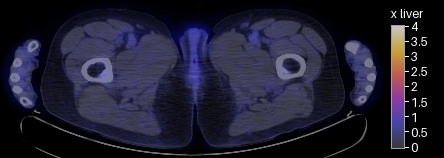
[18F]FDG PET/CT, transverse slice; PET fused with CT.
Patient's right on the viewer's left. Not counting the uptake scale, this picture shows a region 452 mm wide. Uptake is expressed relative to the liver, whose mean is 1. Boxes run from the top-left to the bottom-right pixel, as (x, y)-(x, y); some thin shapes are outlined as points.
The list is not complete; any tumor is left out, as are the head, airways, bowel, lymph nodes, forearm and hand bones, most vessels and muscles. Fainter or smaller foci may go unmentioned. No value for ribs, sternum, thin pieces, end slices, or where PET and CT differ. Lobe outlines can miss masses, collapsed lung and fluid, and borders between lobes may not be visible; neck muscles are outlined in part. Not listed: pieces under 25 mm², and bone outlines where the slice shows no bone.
Level of the upper thighs, below the pelvic bones.
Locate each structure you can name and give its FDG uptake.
Outlined structures:
Left gluteus maximus: (232, 85)-(310, 133); mean uptake 0.2 times the liver's
Right gluteus maximus: (78, 89)-(156, 132); mean uptake 0.2 times the liver's
Left femur: (276, 53)-(305, 79); mean uptake 0.2 times the liver's
Right femur: (81, 57)-(112, 82); mean uptake 0.3 times the liver's